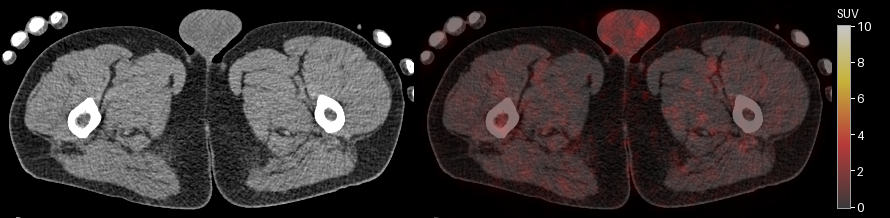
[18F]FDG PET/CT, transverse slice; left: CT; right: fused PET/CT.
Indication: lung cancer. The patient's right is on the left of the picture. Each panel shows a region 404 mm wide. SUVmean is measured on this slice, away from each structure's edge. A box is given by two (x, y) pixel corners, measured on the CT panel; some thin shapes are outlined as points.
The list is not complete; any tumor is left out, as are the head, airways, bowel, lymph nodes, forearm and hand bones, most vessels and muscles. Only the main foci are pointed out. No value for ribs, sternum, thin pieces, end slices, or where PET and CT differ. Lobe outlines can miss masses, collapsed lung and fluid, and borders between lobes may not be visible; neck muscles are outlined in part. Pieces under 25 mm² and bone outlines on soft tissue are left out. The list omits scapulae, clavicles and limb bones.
Level of the upper thighs, below the pelvic bones.
Left gluteus maximus, (257, 141)-(350, 188), SUVmean 0.6. The right gluteus maximus is at (62, 142)-(175, 195), SUVmean 0.7.